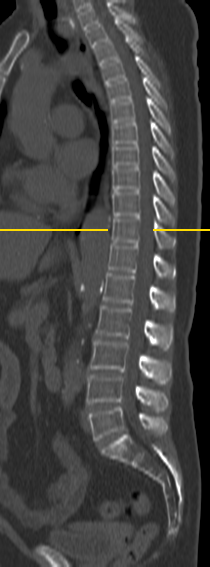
Sagittal CT along the spine; the yellow line, broken over the vertebra, marks the level of the next picture.
The line crosses the T11 vertebral body.
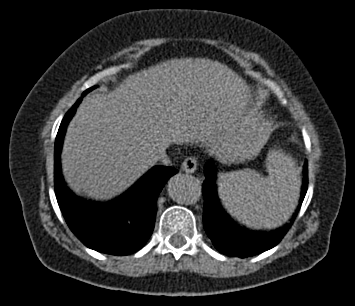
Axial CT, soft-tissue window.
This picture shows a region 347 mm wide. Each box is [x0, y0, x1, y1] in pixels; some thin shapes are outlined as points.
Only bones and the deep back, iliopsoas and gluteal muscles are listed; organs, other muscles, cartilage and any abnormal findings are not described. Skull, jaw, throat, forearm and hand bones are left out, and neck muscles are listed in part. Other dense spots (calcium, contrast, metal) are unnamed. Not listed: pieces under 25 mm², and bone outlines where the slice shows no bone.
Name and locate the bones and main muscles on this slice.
Structures:
- T11: [156, 207, 196, 258]
- Left rib 8: [302, 128, 309, 147]
- Left rib 9: [300, 185, 312, 215]
- Left rib 10: [253, 245, 278, 261]
- Left rib 11: [197, 235, 225, 260]
- Right rib 8: [52, 114, 62, 136]
- Right rib 9: [49, 188, 61, 220]
- Right rib 10: [85, 248, 104, 258]
- Right rib 11: [134, 234, 157, 257]
- Left paraspinal muscles: [180, 254, 235, 275]
- Right paraspinal muscles: [120, 254, 172, 272]